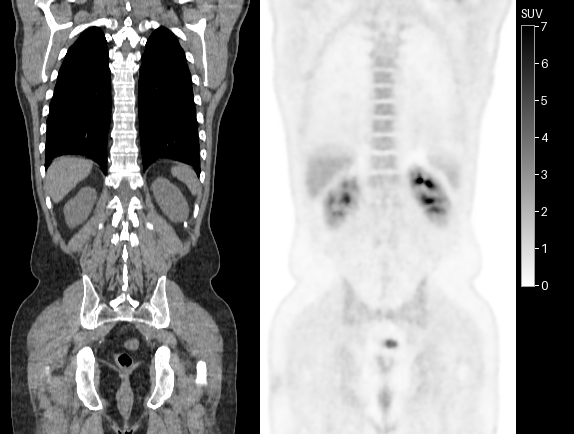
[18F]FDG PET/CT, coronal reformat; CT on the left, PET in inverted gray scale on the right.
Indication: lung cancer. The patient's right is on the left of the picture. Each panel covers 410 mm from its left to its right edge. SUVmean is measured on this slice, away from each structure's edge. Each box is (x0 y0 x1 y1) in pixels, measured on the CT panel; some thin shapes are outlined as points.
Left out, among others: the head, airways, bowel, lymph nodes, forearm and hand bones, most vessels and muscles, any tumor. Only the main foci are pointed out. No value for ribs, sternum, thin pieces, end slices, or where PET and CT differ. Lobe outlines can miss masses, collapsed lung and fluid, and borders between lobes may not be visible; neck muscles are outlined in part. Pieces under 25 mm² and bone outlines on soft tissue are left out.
The plane lies in the back part of the trunk.
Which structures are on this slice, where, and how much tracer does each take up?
Outlined structures:
Left kidney: (152 178 187 221); mean SUV 3.8
Right kidney: (63 187 95 226); mean SUV 3.1
Liver: (46 157 92 202); mean SUV 1.8
Lower lobe of the left lung: (138 54 198 174); mean SUV 0.5
Lower lobe of the right lung: (44 68 109 172); mean SUV 0.6
Upper lobe of the left lung: (144 26 192 97); mean SUV 0.3
Upper lobe of the right lung: (55 26 107 86); mean SUV 0.3
Spleen: (171 166 198 195); mean SUV 1.1
Left paraspinal muscles: (129 227 168 295) and (130 0 147 25); mean SUV 0.6
Right paraspinal muscles: (82 227 121 296) and (107 0 125 23); mean SUV 0.6
Left gluteus maximus: (188 303 220 366) and (190 408 204 433); mean SUV 0.6
Right gluteus maximus: (28 301 67 433); mean SUV 0.6
Left gluteus medius: (166 280 184 330); mean SUV 0.6
Right gluteus medius: (63 280 82 326); mean SUV 0.7
Left pelvic bone: (147 346 173 408); mean SUV 1.1
Left iliac bone: (150 275 168 328); mean SUV 1.4
Right pelvic bone: (76 346 101 408); mean SUV 1.0
Right iliac bone: (80 275 98 328); mean SUV 1.4
Sacrum: (94 294 154 326); mean SUV 1.3
Left clavicle: (179 0 192 2)
Right clavicle: (66 0 73 1)
Left femur: (196 362 206 384)
Left scapula: outline 201,17 204,17 203,44 206,85 204,83 205,72 202,60 201,38 196,32 187,27 187,24 197,23; mean SUV 0.6
Right scapula: outline 35,0 53,0 48,8 54,22 58,24 70,23 70,27 55,30 51,37 50,48 43,70 46,77 44,81 42,79 42,70 51,31 43,10 35,4; mean SUV 0.7
Vertebrae (parts of 17 levels): (126 3 129 9) and (124 17 131 25) and (108 19 116 29) and (138 21 147 32) and (115 28 137 37) and (113 35 122 46) and (129 38 138 46) and (113 52 134 67) and (113 70 133 83) and (113 86 134 99) and (113 101 134 116) and (112 117 135 134) and (110 135 136 151) and (110 154 138 170) and (108 173 140 190) and (108 196 121 221) and (128 196 140 221) and (112 213 115 225) and (133 213 137 225) and (115 222 133 244) and (146 222 151 228) and (112 236 114 242) and (133 236 137 244) and (123 247 126 260) and (123 264 126 279) and (122 280 126 289); mean SUV 1.7
Right ribs: (91 17 107 25) and (69 24 87 37) and (105 33 111 41) and (58 49 65 58) and (108 49 114 58) and (109 63 112 71) and (51 72 56 79) and (46 91 51 99) and (42 107 47 116) and (40 124 45 134) and (40 143 43 153) and (40 166 43 176) and (105 177 109 184) and (46 196 50 207)
Left ribs: (148 21 157 27) and (172 30 184 39) and (140 37 145 44) and (135 51 139 60) and (186 52 193 62) and (134 65 137 71) and (192 75 198 85) and (194 96 200 104) and (197 114 202 123) and (199 131 204 141) and (201 150 205 158) and (200 171 203 181) and (139 180 142 184) and (194 205 197 216)
Increased uptake in or close to the left kidney lies at (153 173 175 188), (161 194 175 204) and (169 206 179 211); highest among them: peak above the display maximum of SUV 7. Increased uptake in or close to the right kidney lies at (81 192 89 202); SUV up to 5.9 here.
There is also increased uptake at (127 341 129 344) (SUV up to 4.2 here), outside the named organs.